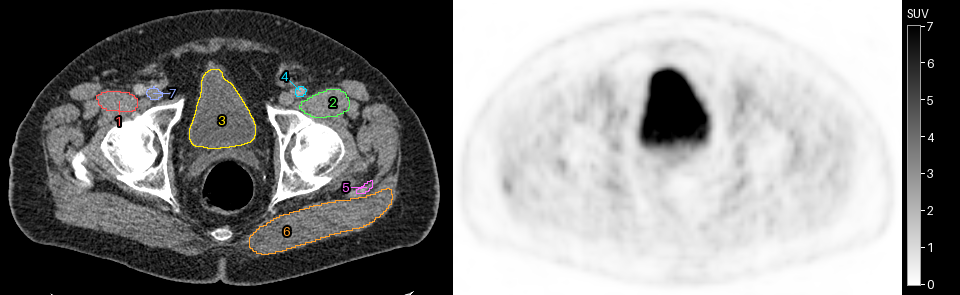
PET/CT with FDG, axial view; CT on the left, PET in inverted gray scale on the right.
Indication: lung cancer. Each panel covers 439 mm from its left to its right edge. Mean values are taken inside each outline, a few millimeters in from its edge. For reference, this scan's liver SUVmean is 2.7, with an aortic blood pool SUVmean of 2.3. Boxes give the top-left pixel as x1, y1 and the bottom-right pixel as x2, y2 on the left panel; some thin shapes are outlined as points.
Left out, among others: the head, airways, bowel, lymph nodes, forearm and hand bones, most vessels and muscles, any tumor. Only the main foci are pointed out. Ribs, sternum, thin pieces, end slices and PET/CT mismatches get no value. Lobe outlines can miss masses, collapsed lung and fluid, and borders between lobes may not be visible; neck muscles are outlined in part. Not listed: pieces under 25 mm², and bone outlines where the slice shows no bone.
The slice passes through the pelvis.
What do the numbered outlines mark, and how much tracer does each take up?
1: right iliopsoas, SUVmean 1.0
2: left iliopsoas, SUVmean 1.1
3: urinary bladder, peak above SUV 7, the top of the scale
4: left femoral artery
5: left gluteus medius
6: left gluteus maximus, SUVmean 0.8
7: right femoral vein
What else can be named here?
Right femoral artery: x1=133 y1=85 x2=145 y2=94
Left external iliac or femoral vein: x1=279 y1=91 x2=294 y2=105
Right gluteus maximus: x1=56 y1=185 x2=194 y2=253; SUVmean 0.8
Right gluteus medius: x1=49 y1=141 x2=78 y2=180; SUVmean 1.2
Left gluteus minimus: x1=353 y1=134 x2=366 y2=167
Left hip bone around the acetabulum: x1=267 y1=105 x2=328 y2=204; SUVmean 1.2
Right hip bone around the acetabulum: x1=119 y1=98 x2=183 y2=204; SUVmean 1.4
Sacrum: x1=212 y1=229 x2=231 y2=239
Left femur: x1=291 y1=123 x2=344 y2=176; SUVmean 0.6
Right femur: x1=99 y1=121 x2=156 y2=175 and x1=72 y1=152 x2=89 y2=184; SUVmean 0.7